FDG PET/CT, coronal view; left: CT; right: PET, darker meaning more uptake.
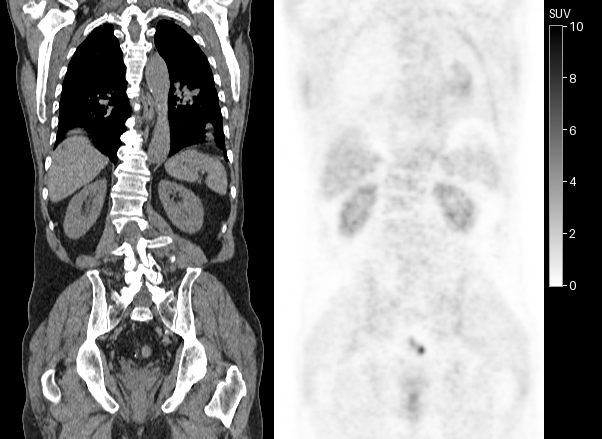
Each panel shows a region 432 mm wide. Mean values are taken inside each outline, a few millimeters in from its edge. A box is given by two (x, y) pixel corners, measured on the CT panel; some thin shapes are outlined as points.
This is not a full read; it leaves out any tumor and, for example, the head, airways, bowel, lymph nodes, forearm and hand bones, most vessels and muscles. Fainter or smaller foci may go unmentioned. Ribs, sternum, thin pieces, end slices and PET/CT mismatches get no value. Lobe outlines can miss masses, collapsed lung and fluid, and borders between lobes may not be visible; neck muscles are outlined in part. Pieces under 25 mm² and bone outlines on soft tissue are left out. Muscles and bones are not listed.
The plane lies in the back part of the trunk.
The left kidney is at (158, 180)-(203, 232), SUVmean 2.5, above the liver. Right kidney (63, 178)-(106, 237): SUVmean 2.6, above the liver. Liver (46, 139)-(108, 202): SUVmean 1.9. The left lower lobe is at (163, 53)-(223, 151), SUVmean 0.6, well below the liver. Right lower lobe, (54, 69)-(129, 164), SUVmean 0.6, well below the liver. The left upper lobe is at (155, 21)-(213, 89) and (166, 62)-(170, 68), SUVmean 0.8, below the liver. Right upper lobe, (63, 24)-(124, 85), SUVmean 0.4, well below the liver. Spleen, (164, 150)-(226, 194), SUVmean 1.5, below the liver. Aorta (145, 56)-(169, 162): SUVmean 1.3, below the liver.
On PET there is increased uptake at (175, 214)-(178, 217), in or next to the left kidney (peak SUV 4.2 in this picture).
Focal uptake in the chest, left of the midline, next to the left upper lobe, at (186, 83)-(194, 93): peak SUV 3.4 in this picture.
There is increased uptake outside the named organs at (144, 347)-(149, 352) (peak SUV 6.7 in this picture).